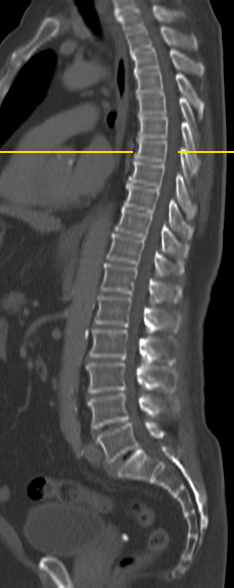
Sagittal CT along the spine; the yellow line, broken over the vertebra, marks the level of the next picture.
The line runs through the body of T7.
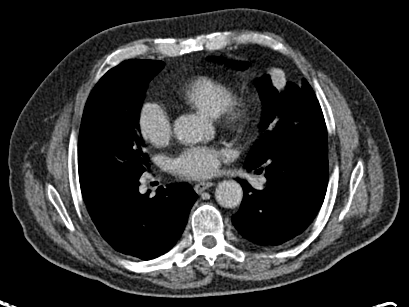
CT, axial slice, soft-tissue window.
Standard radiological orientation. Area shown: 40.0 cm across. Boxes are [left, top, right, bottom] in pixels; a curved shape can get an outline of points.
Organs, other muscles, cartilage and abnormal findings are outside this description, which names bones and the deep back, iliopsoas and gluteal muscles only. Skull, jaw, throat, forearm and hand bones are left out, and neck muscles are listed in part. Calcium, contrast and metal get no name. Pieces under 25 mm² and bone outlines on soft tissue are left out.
[{"structure": "part of T6", "location": "[206, 255, 216, 263]"}, {"structure": "T7", "location": "outline 203,206 213,207 219,212 223,240 242,252 242,260 218,252 198,254 185,265 177,265 181,255 194,245 192,215"}, {"structure": "left rib 5", "location": "[274, 43, 284, 49]"}, {"structure": "left rib 6", "location": "outline 315,83 319,86 330,109 334,134 329,132 326,126 325,115 317,97"}, {"structure": "left rib 7", "location": "outline 335,169 336,194 320,231 293,256 271,257 294,249 311,236"}, {"structure": "right rib 5", "location": "[97, 56, 116, 79]"}, {"structure": "right rib 6", "location": "[69, 135, 80, 219]"}, {"structure": "right rib 7", "location": "outline 180,246 178,256 167,268 135,271 128,266 131,263 156,260 and [186, 236, 190, 243]"}, {"structure": "sternum", "location": "[177, 37, 205, 52]"}, {"structure": "left scapula", "location": "outline 358,163 362,166 362,174 349,207 341,217 341,212 349,197 351,176"}, {"structure": "right scapula", "location": "outline 49,186 59,195 72,228 67,226 51,201 48,194"}, {"structure": "left paraspinal muscles", "location": "[217, 257, 259, 272]"}, {"structure": "right paraspinal muscles", "location": "[168, 258, 208, 280]"}]